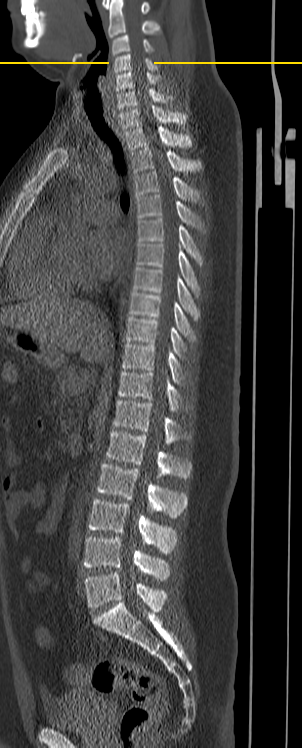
Sagittal CT along the spine; the yellow line, broken over the vertebra, marks the level of the next picture.
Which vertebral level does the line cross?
The line crosses the C4 vertebral body.
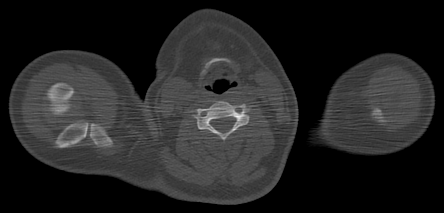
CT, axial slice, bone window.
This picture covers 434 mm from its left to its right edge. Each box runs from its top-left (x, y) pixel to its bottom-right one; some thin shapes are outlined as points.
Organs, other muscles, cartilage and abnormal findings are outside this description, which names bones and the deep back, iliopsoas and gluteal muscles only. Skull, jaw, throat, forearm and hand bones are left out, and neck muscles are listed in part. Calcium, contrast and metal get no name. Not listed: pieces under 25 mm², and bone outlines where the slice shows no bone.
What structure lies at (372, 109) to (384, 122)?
Left scapula.
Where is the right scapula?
At (56, 120) to (88, 147).
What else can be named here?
C4 vertebra: (193, 101) to (250, 140)
Right humerus: (46, 82) to (73, 116)
Right clavicle: (90, 124) to (112, 146)